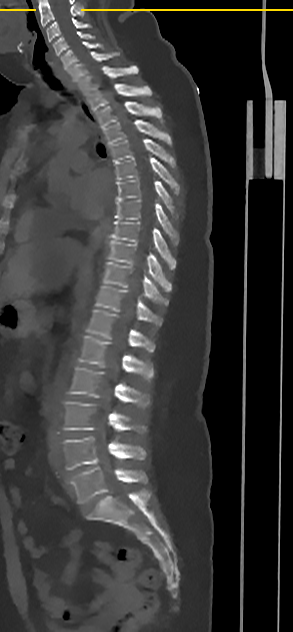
Sagittal CT along the spine; the yellow line, broken over the vertebra, marks the level of the next picture.
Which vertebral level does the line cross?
The slice is at C2.
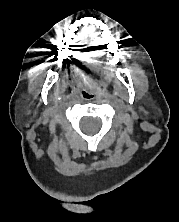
CT, axial slice, soft-tissue window.
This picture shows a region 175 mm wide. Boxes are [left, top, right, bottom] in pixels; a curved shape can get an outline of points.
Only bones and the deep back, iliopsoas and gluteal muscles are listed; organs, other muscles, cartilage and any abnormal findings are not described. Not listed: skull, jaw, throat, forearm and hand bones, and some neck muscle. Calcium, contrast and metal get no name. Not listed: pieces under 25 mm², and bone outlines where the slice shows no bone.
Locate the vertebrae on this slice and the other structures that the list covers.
Structures:
C2: [66, 104, 114, 151]